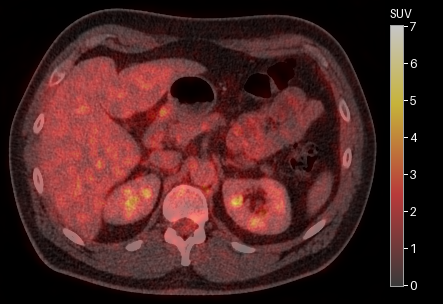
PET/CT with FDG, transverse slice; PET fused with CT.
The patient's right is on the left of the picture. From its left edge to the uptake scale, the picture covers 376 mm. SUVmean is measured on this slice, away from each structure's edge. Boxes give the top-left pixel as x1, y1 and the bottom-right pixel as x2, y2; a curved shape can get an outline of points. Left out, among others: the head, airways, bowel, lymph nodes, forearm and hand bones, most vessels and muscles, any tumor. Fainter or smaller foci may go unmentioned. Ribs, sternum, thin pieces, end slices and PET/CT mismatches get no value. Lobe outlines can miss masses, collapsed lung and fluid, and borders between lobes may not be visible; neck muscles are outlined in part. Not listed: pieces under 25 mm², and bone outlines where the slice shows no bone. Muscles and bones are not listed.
The slice passes through the abdomen.
Outlined structures:
Left adrenal: x1=223 y1=160 x2=242 y2=167
Right adrenal: x1=143 y1=162 x2=158 y2=172
Left kidney: x1=223 y1=177 x2=289 y2=233; mean SUV 2.2
Right kidney: x1=104 y1=174 x2=160 y2=224; mean SUV 2.5
Liver: x1=41 y1=56 x2=206 y2=238; mean SUV 2.0
Pancreas: x1=169 y1=113 x2=223 y2=144 and x1=238 y1=157 x2=254 y2=167 and x1=261 y1=165 x2=272 y2=173; mean SUV 1.5
Spleen: x1=307 y1=171 x2=332 y2=215
Stomach with its contents: x1=161 y1=76 x2=217 y2=116; mean SUV 0.5
Aorta: x1=190 y1=160 x2=214 y2=185; mean SUV 1.9
IVC: x1=149 y1=151 x2=180 y2=169; mean SUV 1.8
Portal or splenic vein: x1=181 y1=128 x2=205 y2=141
On PET there is increased uptake at x1=232 y1=199 x2=240 y2=204, in or next to the left kidney (SUV up to 4.9 here).